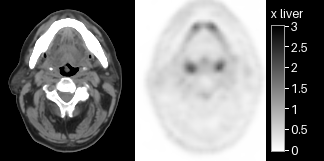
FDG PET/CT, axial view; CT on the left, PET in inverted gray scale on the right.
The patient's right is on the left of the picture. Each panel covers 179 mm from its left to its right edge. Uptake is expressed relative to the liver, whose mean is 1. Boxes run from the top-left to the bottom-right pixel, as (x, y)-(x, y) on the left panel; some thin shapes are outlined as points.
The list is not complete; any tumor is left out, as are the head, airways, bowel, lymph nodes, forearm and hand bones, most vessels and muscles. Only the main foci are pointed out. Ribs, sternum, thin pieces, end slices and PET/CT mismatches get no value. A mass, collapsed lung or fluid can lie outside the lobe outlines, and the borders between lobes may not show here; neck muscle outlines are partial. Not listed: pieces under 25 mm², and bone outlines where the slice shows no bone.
Level of the upper cervical spine.
Anatomy and uptake:
Cervical vertebra: (57, 78)-(74, 91) and outline (45, 85) (48, 92) (56, 92) (65, 103) (68, 103) (74, 97) (75, 92) (85, 85) (88, 86) (85, 91) (87, 97) (76, 102) (71, 116) (66, 112) (61, 116) (58, 104) (47, 97) (43, 88); mean uptake 0.4 times the liver's
There is a focus of increased uptake at the level of the upper neck, left of the midline, in front of the spine (peak uptake 2.0 times the liver's mean), at (80, 62)-(88, 70). There is a focus of increased uptake at the level of the upper neck, right of the midline, in front of the spine (peak uptake 1.9 times the liver's mean), at (51, 64)-(60, 72). There is a focus of increased uptake at the level of the upper neck, over 4 cm in front of the spine (peak uptake 1.7 times the liver's mean), at (73, 24)-(80, 29).